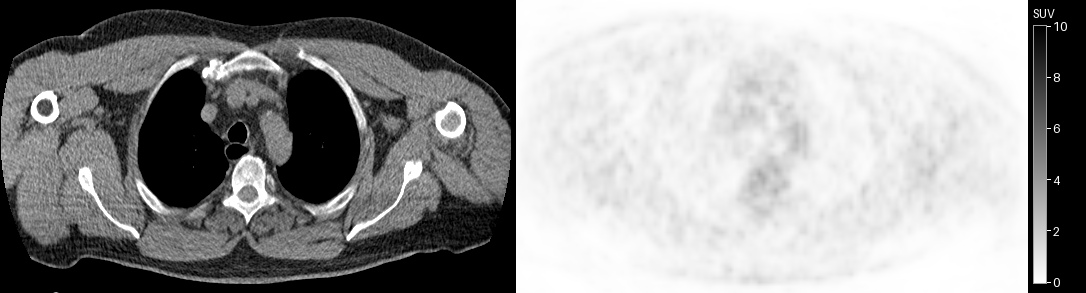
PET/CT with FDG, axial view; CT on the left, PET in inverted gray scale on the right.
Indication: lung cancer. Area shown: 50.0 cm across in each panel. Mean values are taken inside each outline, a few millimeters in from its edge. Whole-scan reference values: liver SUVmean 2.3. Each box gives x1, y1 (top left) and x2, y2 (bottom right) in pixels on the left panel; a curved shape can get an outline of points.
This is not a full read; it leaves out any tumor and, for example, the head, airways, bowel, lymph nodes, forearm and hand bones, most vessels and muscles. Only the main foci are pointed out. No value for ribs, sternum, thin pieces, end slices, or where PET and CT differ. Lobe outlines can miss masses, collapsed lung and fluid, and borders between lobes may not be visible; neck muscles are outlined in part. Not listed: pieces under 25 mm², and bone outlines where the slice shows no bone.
Thoracic level.
Upper lobe of the left lung, x1=278 y1=73 x2=357 y2=200, mean SUV 0.4, well below the liver. Upper lobe of the right lung x1=140 y1=71 x2=227 y2=205: mean SUV 0.6, well below the liver. Aorta x1=263 y1=116 x2=291 y2=162: mean SUV 2.2, similar to the liver. Left paraspinal muscles x1=254 y1=206 x2=291 y2=238: mean SUV 0.7. Right paraspinal muscles, x1=204 y1=210 x2=242 y2=238, mean SUV 0.8. Left humerus x1=435 y1=101 x2=465 y2=137: mean SUV 0.9. The right humerus is at x1=31 y1=90 x2=58 y2=122, mean SUV 0.8. Left scapula, outline 409,160 420,160 421,170 406,184 396,204 348,238 357,224 374,218 394,203 404,180 405,164, mean SUV 1.8. Right scapula, outline 83,166 90,170 94,190 103,207 119,222 133,227 137,236 109,218 93,195 81,185 79,171, mean SUV 1.1. Sternum at x1=215 y1=51 x2=280 y2=78. Vertebra, x1=223 y1=156 x2=279 y2=221, mean SUV 2.2. Right ribs: x1=147 y1=59 x2=193 y2=107 and x1=202 y1=62 x2=218 y2=76 and outline 138,182 156,197 157,201 165,208 166,213 158,212 147,204 138,189. Left ribs: outline 300,51 330,66 344,80 365,119 364,129 358,127 348,94 337,80 330,73 301,58 and x1=268 y1=177 x2=273 y2=184 and outline 351,188 353,190 350,198 345,204 331,212 318,210 314,213 308,209 308,206 327,205 335,197.